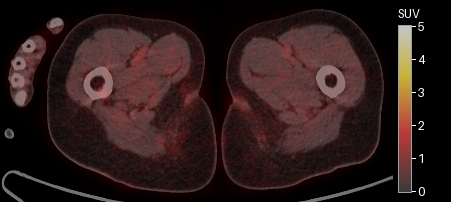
18F-FDG PET/CT, axial view; PET fused with CT.
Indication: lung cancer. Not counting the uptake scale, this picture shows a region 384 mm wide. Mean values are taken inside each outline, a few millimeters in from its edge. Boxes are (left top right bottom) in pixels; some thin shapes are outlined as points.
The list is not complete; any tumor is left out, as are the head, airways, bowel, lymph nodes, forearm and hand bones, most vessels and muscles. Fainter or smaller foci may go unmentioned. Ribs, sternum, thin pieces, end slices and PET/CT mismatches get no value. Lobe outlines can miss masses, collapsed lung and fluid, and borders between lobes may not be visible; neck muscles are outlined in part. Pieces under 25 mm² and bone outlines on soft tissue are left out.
Upper thighs.
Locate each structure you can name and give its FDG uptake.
Anatomy and uptake:
- Left gluteus maximus: (287 108 340 148); mean SUV 0.4
- Right gluteus maximus: (97 109 161 151); mean SUV 0.5
- Left femur: (316 65 344 97); mean SUV 0.4
- Right femur: (83 67 112 99); mean SUV 0.5